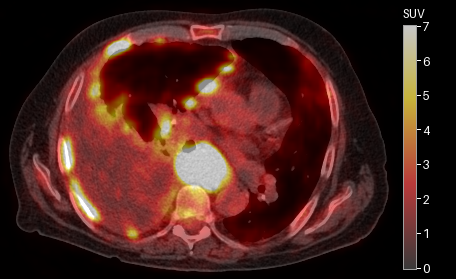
PET/CT with FDG, transverse slice; fused image.
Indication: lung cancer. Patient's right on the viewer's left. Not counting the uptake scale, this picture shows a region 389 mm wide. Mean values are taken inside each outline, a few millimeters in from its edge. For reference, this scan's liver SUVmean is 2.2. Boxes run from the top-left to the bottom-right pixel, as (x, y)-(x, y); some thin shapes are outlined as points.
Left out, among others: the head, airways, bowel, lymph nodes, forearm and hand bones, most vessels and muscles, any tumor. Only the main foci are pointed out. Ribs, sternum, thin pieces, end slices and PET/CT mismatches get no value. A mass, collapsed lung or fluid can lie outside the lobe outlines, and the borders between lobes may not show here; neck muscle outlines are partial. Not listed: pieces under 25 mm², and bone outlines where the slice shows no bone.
Thoracic level.
Left lower lobe (223, 184)-(309, 242): SUVmean 0.8, well below the liver. Left upper lobe, (233, 38)-(330, 194), SUVmean 0.8, well below the liver. Left atrium: (222, 138)-(252, 162) and (200, 166)-(222, 179). Right atrium: (199, 84)-(215, 102). Aorta (211, 90)-(250, 129) and (216, 186)-(245, 216): SUVmean 2.1, similar to the liver. Main pulmonary artery (250, 84)-(279, 123): SUVmean 1.2, below the liver. Pulmonary artery: (179, 121)-(201, 139). Left deep back muscles (196, 240)-(233, 259): SUVmean 1.1. Right deep back muscles (151, 237)-(184, 254): SUVmean 1.2. Left scapula at (305, 188)-(351, 233). The right scapula is at (34, 157)-(60, 199). The sternum is at (190, 25)-(224, 39). The vertebrae (parts of two levels) are at (174, 186)-(210, 222) and (174, 226)-(182, 230) and (200, 228)-(208, 231) and (172, 229)-(210, 247). The right ribs are at (65, 73)-(82, 112) and (57, 138)-(68, 172) and (69, 192)-(93, 229) and (157, 224)-(171, 235). Left ribs at (327, 81)-(338, 126) and (320, 147)-(333, 179) and outline (314, 196) (316, 196) (315, 206) (306, 222) (299, 227) (295, 234) (286, 237) (291, 231) (290, 224) and (211, 221)-(239, 246).
Increased uptake in the chest, near the midline, next to the spine covers (151, 111)-(232, 219) (peak above SUV 7, the top of the scale). There is a focus of increased uptake in the chest, left of the midline (peak above SUV 7, the top of the scale), at (194, 52)-(237, 94). An area of increased uptake lies in the chest, right of the midline, covering (87, 37)-(145, 147); peak above SUV 7, the top of the scale. Increased uptake in the chest, right of the midline, next to a right rib covers (61, 134)-(101, 222) (peak above SUV 7, the top of the scale). A focus of increased uptake lies in the chest, near the midline, at (181, 95)-(199, 110); peak above SUV 7, the top of the scale. Focal uptake in the chest, right of the midline, at (126, 225)-(138, 239): peak SUV 5.8 in this picture.